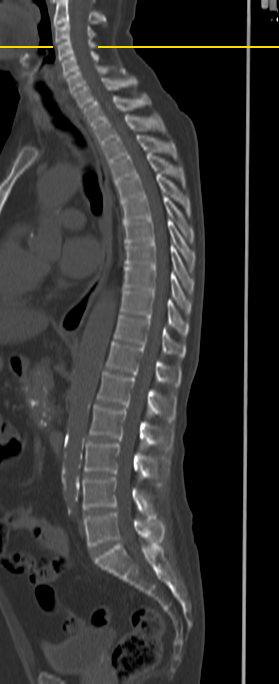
The yellow line on this side view shows where the following axial slice lies.
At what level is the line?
The line crosses the C4 vertebral body.
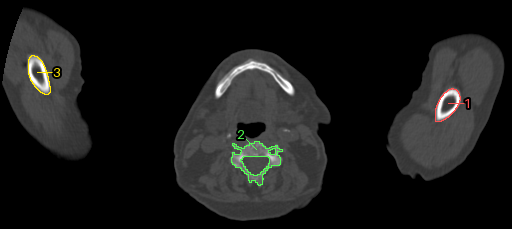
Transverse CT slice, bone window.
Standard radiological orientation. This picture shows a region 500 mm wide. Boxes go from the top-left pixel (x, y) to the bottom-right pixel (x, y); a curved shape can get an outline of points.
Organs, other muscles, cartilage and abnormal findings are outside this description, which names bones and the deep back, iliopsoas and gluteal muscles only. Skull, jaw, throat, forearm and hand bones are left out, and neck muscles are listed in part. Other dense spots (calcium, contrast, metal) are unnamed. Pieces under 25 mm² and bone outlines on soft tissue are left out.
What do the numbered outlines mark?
1: left humerus
2: C4 vertebra
3: right humerus